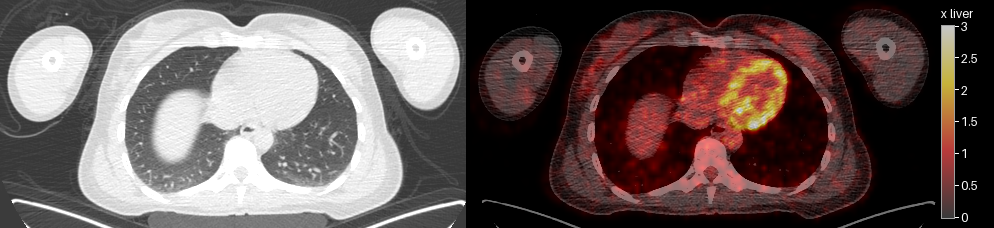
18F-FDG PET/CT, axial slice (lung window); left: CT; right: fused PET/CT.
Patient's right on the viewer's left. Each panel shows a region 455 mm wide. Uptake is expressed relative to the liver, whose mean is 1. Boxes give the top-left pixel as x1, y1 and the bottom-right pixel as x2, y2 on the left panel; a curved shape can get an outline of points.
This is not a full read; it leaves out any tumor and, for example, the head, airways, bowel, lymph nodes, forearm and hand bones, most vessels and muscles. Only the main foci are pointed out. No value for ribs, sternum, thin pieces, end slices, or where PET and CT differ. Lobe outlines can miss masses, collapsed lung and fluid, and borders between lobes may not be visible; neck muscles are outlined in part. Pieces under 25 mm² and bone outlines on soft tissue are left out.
Level of the lung bases and upper abdomen.
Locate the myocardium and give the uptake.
Outline 294,59 305,60 316,72 317,90 313,104 294,124 266,124 255,110 258,92 275,69; peak above 3 times the liver's mean, the top of the scale.
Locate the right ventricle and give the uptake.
At x1=229 y1=51 x2=293 y2=102; mean uptake 0.9 times the liver's.
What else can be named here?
Left deep back muscles: x1=246 y1=188 x2=290 y2=205; mean uptake 0.3 times the liver's
Sternum: x1=224 y1=33 x2=259 y2=47
Vertebrae (parts of two levels): x1=212 y1=139 x2=271 y2=192 and x1=238 y1=188 x2=243 y2=202; mean uptake 0.8 times the liver's
Left ribs: x1=332 y1=66 x2=343 y2=81 and x1=352 y1=97 x2=360 y2=111 and x1=358 y1=123 x2=363 y2=139 and x1=352 y1=151 x2=359 y2=168 and outline 259,165 276,180 287,185 310,188 310,190 308,192 292,192 280,187 273,188 258,173 and x1=321 y1=176 x2=345 y2=193
Right atrium: x1=220 y1=89 x2=246 y2=110; mean uptake 0.9 times the liver's
Right humerus: x1=42 y1=50 x2=62 y2=71; mean uptake 0.3 times the liver's
Right lower lobe: x1=124 y1=96 x2=240 y2=192; mean uptake 0.4 times the liver's
Inferior vena cava: x1=212 y1=105 x2=241 y2=129; mean uptake 0.9 times the liver's
Left humerus: x1=406 y1=37 x2=425 y2=60; mean uptake 0.1 times the liver's
Right middle lobe: x1=129 y1=45 x2=238 y2=103; mean uptake 0.2 times the liver's
Left ventricle: x1=264 y1=66 x2=310 y2=118; mean uptake 1.4 times the liver's
Aorta: x1=255 y1=131 x2=272 y2=150; mean uptake 1.1 times the liver's
Right deep back muscles: x1=197 y1=188 x2=236 y2=207; mean uptake 0.2 times the liver's
Right ribs: x1=137 y1=66 x2=148 y2=81 and x1=120 y1=96 x2=128 y2=110 and x1=118 y1=122 x2=123 y2=141 and x1=123 y1=152 x2=133 y2=176 and outline 221,167 223,167 223,173 209,189 201,189 188,195 179,195 178,193 184,189 207,181 and x1=141 y1=186 x2=166 y2=201
Left upper lobe: outline 295,50 314,56 330,68 352,101 355,113 338,109 311,112 318,100 318,71; mean uptake 0.2 times the liver's
Left lower lobe: x1=261 y1=110 x2=358 y2=187; mean uptake 0.3 times the liver's
Liver: x1=161 y1=101 x2=192 y2=150